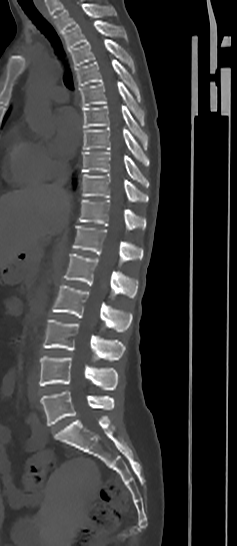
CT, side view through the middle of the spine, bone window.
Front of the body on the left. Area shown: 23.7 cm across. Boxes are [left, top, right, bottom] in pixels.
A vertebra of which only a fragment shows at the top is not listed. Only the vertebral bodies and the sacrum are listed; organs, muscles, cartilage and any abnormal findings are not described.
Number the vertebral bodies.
Vertebral bodies, top to bottom:
T1: [47, 0, 59, 11] (only partly shown)
T2: [55, 12, 70, 29]
T3: [63, 28, 82, 45]
T4: [71, 46, 92, 63]
T5: [77, 64, 99, 83]
T6: [81, 86, 104, 105]
T7: [84, 106, 109, 125]
T8: [83, 130, 109, 147]
T9: [83, 152, 109, 171]
T10: [83, 176, 109, 195]
T11: [81, 202, 109, 223]
T12: [75, 226, 104, 251]
L1: [66, 254, 96, 283]
L2: [55, 286, 86, 315]
L3: [45, 321, 77, 349]
L4: [41, 358, 70, 383]
L5: [41, 392, 73, 423]
Sacrum and coccyx: [55, 416, 146, 535]